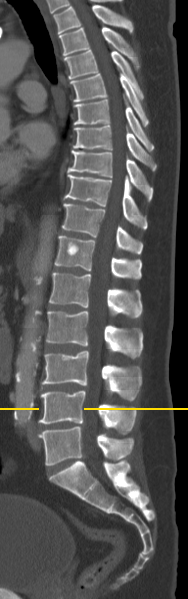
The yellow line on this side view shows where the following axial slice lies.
The line runs through the body of L4.
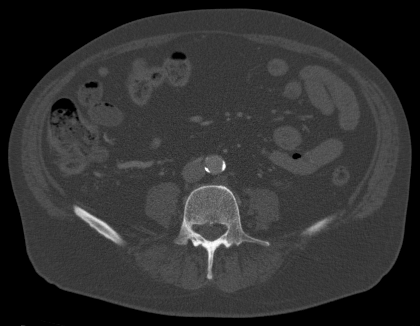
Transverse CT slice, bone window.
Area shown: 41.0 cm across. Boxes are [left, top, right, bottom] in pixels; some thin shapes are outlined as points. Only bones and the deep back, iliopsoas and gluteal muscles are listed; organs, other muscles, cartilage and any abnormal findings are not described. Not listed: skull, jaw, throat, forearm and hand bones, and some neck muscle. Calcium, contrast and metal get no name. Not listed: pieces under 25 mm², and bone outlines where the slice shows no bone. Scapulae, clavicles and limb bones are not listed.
[{"structure": "L4 vertebra", "location": "outline 209,185 225,186 232,191 242,231 249,237 268,242 268,245 263,245 242,241 228,247 220,244 213,251 212,278 206,276 208,251 205,247 194,245 190,239 185,244 174,241 182,228 188,195 200,186"}, {"structure": "left hip bone", "location": "[302, 217, 333, 234]"}, {"structure": "right hip bone", "location": "outline 74,205 107,223 124,242 117,244 103,236 77,216"}, {"structure": "left deep back muscles", "location": "[217, 248, 279, 290]"}, {"structure": "right deep back muscles", "location": "[137, 248, 205, 287]"}, {"structure": "left psoas", "location": "[246, 189, 278, 227]"}, {"structure": "right psoas", "location": "[148, 183, 178, 224]"}]